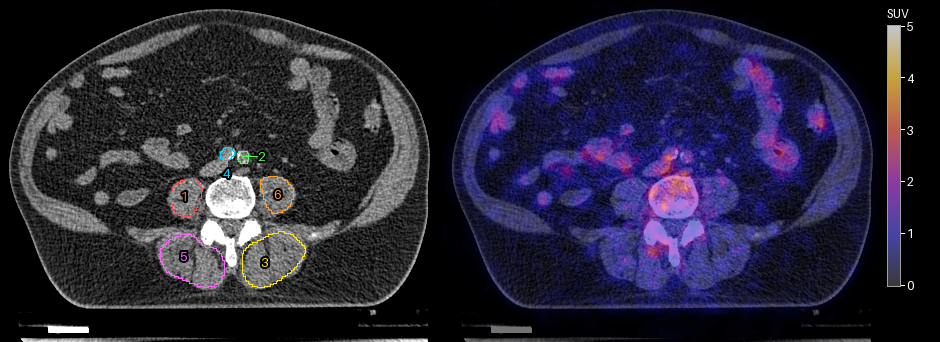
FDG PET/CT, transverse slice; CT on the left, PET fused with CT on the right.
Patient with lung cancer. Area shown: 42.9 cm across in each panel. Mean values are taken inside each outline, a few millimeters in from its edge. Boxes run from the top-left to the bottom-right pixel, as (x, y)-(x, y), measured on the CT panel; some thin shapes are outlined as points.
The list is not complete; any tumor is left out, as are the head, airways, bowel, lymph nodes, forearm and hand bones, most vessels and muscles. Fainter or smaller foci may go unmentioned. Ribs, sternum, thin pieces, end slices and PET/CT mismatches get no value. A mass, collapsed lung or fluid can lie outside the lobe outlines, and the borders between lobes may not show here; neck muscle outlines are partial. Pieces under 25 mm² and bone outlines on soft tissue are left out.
Level of the iliac crests.
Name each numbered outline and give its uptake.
1: right psoas, SUVmean 1.0
2: left common iliac artery
3: left deep back muscles, SUVmean 0.8
4: right common iliac artery
5: right deep back muscles, SUVmean 1.0
6: left psoas, SUVmean 1.0
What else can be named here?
Right common iliac vein: (205, 167)-(213, 175)
Left ilium: (309, 231)-(321, 238)
Vertebrae (parts of two levels): (206, 176)-(254, 216) and (202, 220)-(210, 236) and (238, 222)-(257, 244) and (251, 222)-(259, 232) and outline (211, 224) (219, 227) (225, 239) (233, 239) (236, 254) (234, 264) (226, 261) (225, 243) (220, 243) (216, 239) (212, 239) (211, 243) (203, 241); SUVmean 2.0